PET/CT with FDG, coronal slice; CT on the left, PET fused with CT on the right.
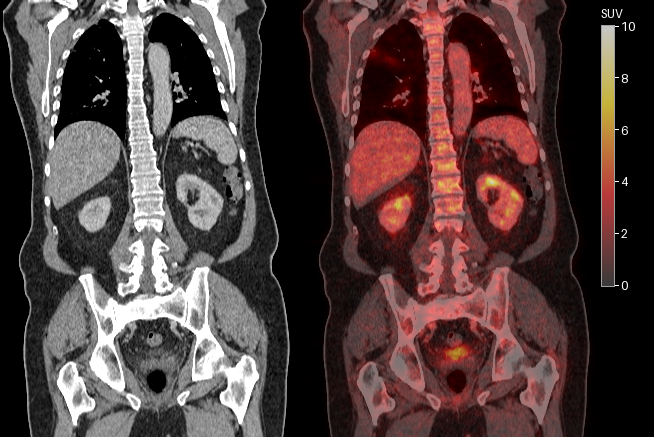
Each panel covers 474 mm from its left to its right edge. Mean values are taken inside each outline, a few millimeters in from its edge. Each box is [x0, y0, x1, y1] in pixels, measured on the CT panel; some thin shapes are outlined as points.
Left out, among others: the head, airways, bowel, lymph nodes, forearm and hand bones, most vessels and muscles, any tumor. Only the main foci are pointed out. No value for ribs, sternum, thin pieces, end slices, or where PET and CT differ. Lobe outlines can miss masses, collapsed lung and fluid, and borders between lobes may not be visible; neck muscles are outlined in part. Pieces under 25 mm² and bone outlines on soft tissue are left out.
The plane lies in the back part of the trunk.
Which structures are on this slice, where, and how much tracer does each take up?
Anatomy and uptake:
Left kidney: [176, 174, 222, 230]; SUVmean about 4.2
Right kidney: [78, 195, 109, 232]; SUVmean about 4.1
Liver: [48, 122, 119, 209]; SUVmean about 3.2
Left lower lobe: [171, 69, 225, 127] and [173, 94, 178, 98]; SUVmean about 0.8
Right lower lobe: [54, 58, 125, 140]; SUVmean about 0.9
Left upper lobe: [148, 13, 212, 74]; SUVmean about 0.8
Right upper lobe: [73, 21, 123, 68]; SUVmean about 1.0
Spleen: [173, 116, 236, 164]; SUVmean about 3.2
Aorta: [147, 43, 172, 138]; SUVmean about 2.8
Portal and splenic vein: [196, 144, 198, 147]
Left gluteus medius: [209, 274, 260, 352]; SUVmean about 0.9
Right gluteus medius: [48, 281, 85, 368]; SUVmean about 0.8
Left gluteus minimus: outline 211,323 214,324 217,333 233,349 234,353 227,352 223,348 223,345 220,344 220,341 211,327
Right gluteus minimus: outline 90,317 95,324 94,346 86,359 73,361 84,352 89,342
Left psoas: [165, 214, 184, 256]; SUVmean about 1.5
Right psoas: [114, 208, 130, 263]; SUVmean about 1.2
Right iliacus: [98, 289, 103, 301]
Left ilium and acetabulum: [184, 266, 222, 380]; SUVmean about 1.9
Left inferior pubic (ischiopubic) ramus and ischium: [178, 390, 188, 404]; SUVmean about 1.8
Right ilium, acetabulum and ischium: outline 82,274 90,274 95,303 99,308 104,309 108,305 108,300 111,300 114,320 119,328 111,342 122,371 124,385 120,391 116,387 103,382 96,374 91,363 91,356 98,342 98,324 85,297 84,287 79,278; SUVmean about 1.7
Right inferior pubic (ischiopubic) ramus and ischium: [127, 394, 140, 410]; SUVmean about 1.8
Sacrum: [112, 287, 187, 327]; SUVmean about 2.2
Right clavicle: [54, 0, 76, 8]; SUVmean about 0.9
Left femur: [207, 354, 257, 423]; SUVmean about 1.0
Right femur: [57, 362, 94, 425]; SUVmean about 1.0
Left scapula: outline 191,0 219,0 217,2 217,18 224,24 233,58 234,83 232,91 229,85 229,71 225,54 215,31 211,13 200,3 193,3; SUVmean about 1.5
Right scapula: outline 62,6 67,8 67,16 56,24 49,41 48,113 44,115 42,112 42,96 46,85 48,67 49,32 47,24 50,11 57,13 and [31, 0, 48, 3]; SUVmean about 1.6
Vertebrae (parts of 18 levels): [118, 0, 126, 3] and [138, 0, 145, 3] and [106, 0, 126, 12] and [138, 0, 156, 10] and [127, 15, 131, 18] and [133, 15, 139, 18] and [123, 19, 144, 35] and [127, 36, 142, 48] and [129, 49, 142, 63] and [129, 64, 142, 78] and [129, 79, 142, 91] and [129, 92, 144, 108] and [129, 109, 146, 123] and [129, 124, 151, 140] and [129, 141, 155, 157] and [131, 158, 158, 175] and [131, 176, 161, 194] and [133, 197, 163, 215] and [134, 219, 161, 230] and [129, 240, 142, 254] and [153, 240, 167, 256] and [120, 255, 142, 277] and [152, 255, 166, 277] and [171, 263, 177, 267] and [155, 274, 172, 290] and [118, 276, 138, 295]; SUVmean about 3.6 away from the foci
Right ribs: [99, 4, 106, 10] and [111, 19, 120, 23] and [73, 30, 83, 38] and [63, 51, 69, 57] and [56, 69, 62, 78] and [53, 86, 59, 97] and [52, 101, 58, 110] and [51, 114, 56, 127] and [49, 137, 52, 149] and [45, 165, 48, 175] and [44, 197, 48, 205] and [52, 225, 56, 232]
Left ribs: [157, 0, 165, 7] and [144, 17, 150, 23] and [183, 17, 193, 25] and [199, 34, 205, 42] and [208, 51, 213, 57] and [213, 68, 219, 74] and [218, 83, 224, 93] and [222, 101, 227, 112] and [230, 124, 236, 134] and [240, 150, 244, 160] and [246, 182, 249, 188]
On PET there is increased uptake at [181, 176, 205, 190], [205, 208, 212, 215] and [210, 191, 218, 200], in or next to the left kidney (highest among them: peak SUV 9.6 in this picture). Increased uptake in or close to the right kidney lies at [90, 219, 95, 222], [93, 197, 102, 211] and [104, 195, 108, 200]; highest among them: peak SUV 7.6 in this picture.
There is a focus of increased uptake in the spine (peak SUV 6.6 in this picture), at [137, 178, 158, 192]. There is a focus of increased uptake in the spine (peak SUV 6.2 in this picture), at [137, 161, 154, 170]. There is a focus of increased uptake in the spine (peak SUV 4.9 in this picture), at [138, 28, 141, 31].
Further areas of uptake in the abdomen or pelvis: [146, 347, 164, 359]; peak SUV 6.4 in this picture.